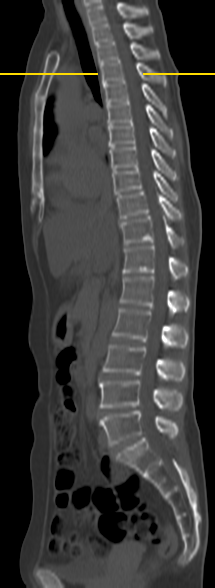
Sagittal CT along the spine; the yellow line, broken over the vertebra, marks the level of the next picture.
The slice is at T4.
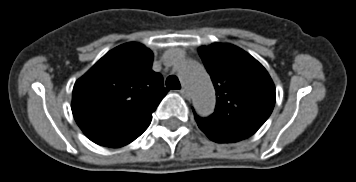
CT, axial slice, soft-tissue window.
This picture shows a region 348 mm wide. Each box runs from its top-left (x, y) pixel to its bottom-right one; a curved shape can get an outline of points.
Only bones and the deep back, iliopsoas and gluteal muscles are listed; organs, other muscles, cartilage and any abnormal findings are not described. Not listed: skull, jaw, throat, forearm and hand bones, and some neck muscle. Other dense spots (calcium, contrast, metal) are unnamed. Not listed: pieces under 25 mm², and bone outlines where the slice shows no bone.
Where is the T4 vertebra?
At (156, 94) to (187, 121) and outline (182, 127) (189, 130) (177, 140) (172, 153) (170, 145) (160, 135) (153, 133) (153, 131) (159, 130) (174, 133).
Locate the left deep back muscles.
At (178, 137) to (206, 156).
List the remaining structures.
Sternum: (148, 34) to (200, 46)
Right 3rd rib: (66, 78) to (74, 91)
Right deep back muscles: (140, 140) to (168, 159)
Right 4th rib: (64, 103) to (71, 122)
Left 3rd rib: (275, 86) to (282, 105)
Left 4th rib: (252, 120) to (270, 141)
Right scapula: outline (35, 82) (43, 86) (46, 109) (59, 131) (75, 151) (67, 149) (66, 143) (48, 118) (42, 98) (32, 87)
Part of T5: (142, 137) to (152, 149) and (155, 127) to (164, 130)
Left scapula: outline (307, 86) (310, 87) (309, 92) (299, 100) (296, 115) (278, 138) (279, 150) (262, 157) (294, 114) (297, 92)
Right 2nd rib: (92, 48) to (108, 64)
Right 5th rib: (127, 115) to (157, 148) and (80, 134) to (114, 154)
Left 2nd rib: (249, 51) to (268, 67)